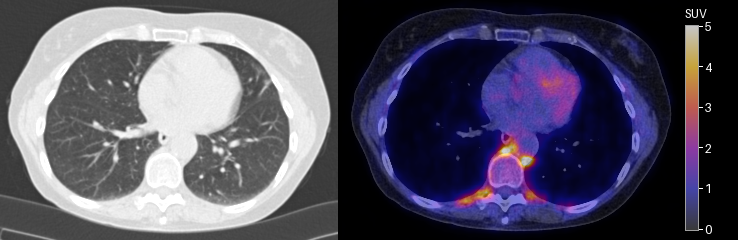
[18F]FDG PET/CT, transverse slice (lung window); CT on the left, PET fused with CT on the right.
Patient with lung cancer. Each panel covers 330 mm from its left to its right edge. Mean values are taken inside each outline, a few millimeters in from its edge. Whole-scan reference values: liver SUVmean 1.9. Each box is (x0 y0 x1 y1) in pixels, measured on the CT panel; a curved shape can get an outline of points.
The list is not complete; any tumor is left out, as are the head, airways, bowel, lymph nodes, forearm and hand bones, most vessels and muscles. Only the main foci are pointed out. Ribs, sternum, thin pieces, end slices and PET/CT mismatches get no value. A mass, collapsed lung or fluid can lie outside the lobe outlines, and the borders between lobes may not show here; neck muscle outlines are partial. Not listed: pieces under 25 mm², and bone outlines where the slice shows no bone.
The slice passes through the chest.
Left lower lobe, (183 99 288 204), SUVmean 0.5, well below the liver. The right lower lobe is at (44 101 160 200), SUVmean 0.4, well below the liver. Right middle lobe, (53 39 173 115), SUVmean 0.3, well below the liver. Left upper lobe outline 203,42 231,45 253,56 270,76 279,98 258,101 232,117 241,90 237,71 226,57 213,47 201,44: SUVmean 0.3, well below the liver. Myocardium, (192 68 239 121), SUVmean 2.0, similar to the liver. Left atrium (152 101 209 130): SUVmean 1.1, below the liver. The right atrium is at (138 65 169 112), SUVmean 1.0, below the liver. Left ventricle, (184 82 228 115), SUVmean 1.6, below the liver. The right ventricle is at (172 48 220 78), SUVmean 1.2, below the liver. The aorta is at (170 131 196 157), SUVmean 1.1, below the liver. Left deep back muscles, (169 207 214 221), SUVmean 0.7. Right deep back muscles (115 204 157 221): SUVmean 0.9. The sternum is at (153 29 187 41). Vertebrae (parts of two levels) (146 153 180 187) and (134 195 185 211) and (160 216 165 223): SUVmean 1.7. Right ribs: (55 64 68 78) and (44 91 54 104) and (37 118 45 135) and (41 153 51 177) and (72 196 99 207). The left ribs are at (229 36 253 54) and (272 76 282 90) and (283 102 293 117) and (291 133 296 152) and (274 164 286 186) and (224 201 254 212).
There is a focus of increased uptake in the chest, left of the midline, next to the left lower lobe and the aorta (peak above SUV 5, the top of the scale), at (178 157 192 169). There is a focus of increased uptake in the chest, near the midline, next to the spine and the right lower lobe (peak above SUV 5, the top of the scale), at (152 137 172 158). There is a focus of increased uptake in the chest, right of the midline, next to the right lower lobe and the spine (peak SUV 4.6 in this picture), at (116 186 150 204). A focus of increased uptake lies in the chest, left of the midline, next to the left lower lobe and the spine, at (184 190 195 199); peak SUV 3.7 in this picture. At the edge of a vertebra, degenerative change or muscle can take up FDG; infection, inflammation or a tumor can look the same.